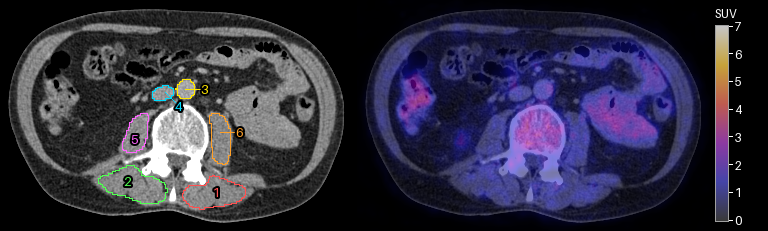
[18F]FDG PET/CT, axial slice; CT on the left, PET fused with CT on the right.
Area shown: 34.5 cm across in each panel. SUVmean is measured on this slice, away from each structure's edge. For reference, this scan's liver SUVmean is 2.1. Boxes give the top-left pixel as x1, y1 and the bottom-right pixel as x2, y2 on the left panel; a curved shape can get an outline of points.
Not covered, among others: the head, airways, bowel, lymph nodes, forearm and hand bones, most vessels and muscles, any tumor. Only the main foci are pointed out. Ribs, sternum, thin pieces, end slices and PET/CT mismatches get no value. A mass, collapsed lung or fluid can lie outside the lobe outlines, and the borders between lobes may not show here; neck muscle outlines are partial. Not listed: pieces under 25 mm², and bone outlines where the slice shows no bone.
The slice passes through the abdomen.
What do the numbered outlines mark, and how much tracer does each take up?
1: left deep back muscles, SUVmean about 1.1
2: right deep back muscles, SUVmean about 1.0
3: aorta, SUVmean about 1.6, below the liver
4: inferior vena cava, SUVmean about 1.3, below the liver
5: right psoas, SUVmean about 1.0
6: left psoas, SUVmean about 1.3
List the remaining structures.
Vertebrae (parts of two levels): x1=125 y1=105 x2=207 y2=183 and x1=154 y1=165 x2=170 y2=175 and x1=183 y1=170 x2=196 y2=180 and x1=171 y1=190 x2=174 y2=200; SUVmean about 2.4